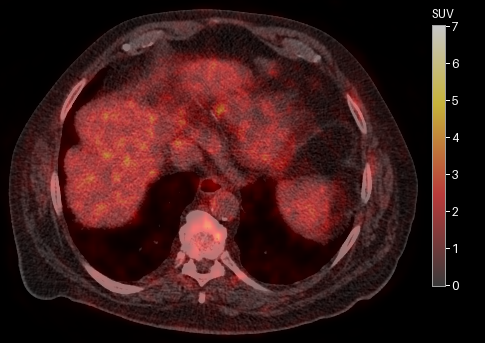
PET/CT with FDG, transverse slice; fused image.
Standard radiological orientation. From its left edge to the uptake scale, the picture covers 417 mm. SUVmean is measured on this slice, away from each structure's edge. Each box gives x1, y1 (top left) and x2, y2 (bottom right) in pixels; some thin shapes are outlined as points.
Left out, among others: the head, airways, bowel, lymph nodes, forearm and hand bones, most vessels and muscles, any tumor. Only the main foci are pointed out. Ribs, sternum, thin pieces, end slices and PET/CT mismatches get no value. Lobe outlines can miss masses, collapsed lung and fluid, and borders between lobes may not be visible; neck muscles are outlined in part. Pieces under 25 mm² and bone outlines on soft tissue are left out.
Level of the lung bases and upper abdomen.
The liver is at x1=63 y1=94 x2=172 y2=224 and x1=185 y1=60 x2=247 y2=93 and x1=139 y1=85 x2=145 y2=91, SUVmean 2.2. The left lower lobe is at x1=236 y1=181 x2=349 y2=284, SUVmean 0.5. Right lower lobe x1=63 y1=174 x2=196 y2=280 and x1=59 y1=109 x2=75 y2=165 and x1=59 y1=171 x2=62 y2=185: SUVmean 0.5. Right middle lobe: outline 102,71 104,73 99,78 98,85 89,99 73,108 74,101 80,92. The spleen is at x1=279 y1=177 x2=329 y2=231, SUVmean 1.9. Myocardium x1=233 y1=105 x2=301 y2=170: SUVmean 1.8. Right atrium at x1=183 y1=123 x2=209 y2=142. Right ventricle, x1=210 y1=94 x2=286 y2=127, SUVmean 1.6. Aorta x1=210 y1=191 x2=238 y2=219: SUVmean 1.5. The inferior vena cava is at x1=170 y1=140 x2=201 y2=168, SUVmean 1.7. Left deep back muscles x1=208 y1=278 x2=258 y2=305: SUVmean 0.7. The right deep back muscles are at x1=148 y1=278 x2=195 y2=301, SUVmean 0.7. Vertebrae (parts of three levels) at x1=185 y1=221 x2=224 y2=242 and x1=182 y1=242 x2=222 y2=259 and x1=185 y1=262 x2=195 y2=268 and x1=211 y1=262 x2=222 y2=270 and x1=182 y1=268 x2=224 y2=285 and x1=199 y1=292 x2=204 y2=302. Right ribs: x1=60 y1=80 x2=84 y2=122 and x1=51 y1=174 x2=61 y2=214 and x1=176 y1=251 x2=185 y2=264 and outline 85,265 103,277 109,278 111,282 142,288 130,293 110,290 100,284. Left ribs: x1=348 y1=95 x2=366 y2=133 and x1=360 y1=166 x2=370 y2=204 and x1=331 y1=226 x2=358 y2=267 and outline 224,252 228,254 242,273 260,285 263,290 242,280 224,264 221,259.